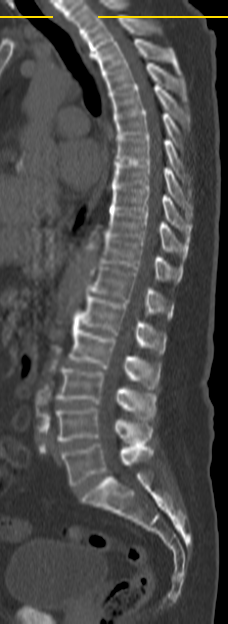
Sagittal CT along the spine; the yellow line, broken over the vertebra, marks the level of the next picture.
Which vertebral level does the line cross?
Level: T1.
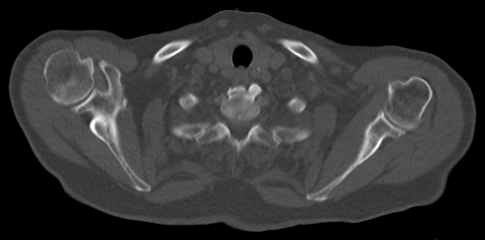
CT, axial slice, bone window.
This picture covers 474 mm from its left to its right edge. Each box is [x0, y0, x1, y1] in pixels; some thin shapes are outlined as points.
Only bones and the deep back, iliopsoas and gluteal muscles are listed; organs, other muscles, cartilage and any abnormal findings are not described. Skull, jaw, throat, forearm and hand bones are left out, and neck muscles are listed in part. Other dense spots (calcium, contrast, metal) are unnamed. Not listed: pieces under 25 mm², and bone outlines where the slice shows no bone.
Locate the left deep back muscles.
At [243, 143, 276, 176].
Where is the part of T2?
Outline 217,123 227,126 231,139 237,141 245,140 251,127 259,124 279,143 272,148 251,139 237,151 227,134 210,142 198,143 195,140.
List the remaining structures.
Right deep back muscles: [195, 141, 233, 173]
Left clavicle: [279, 39, 318, 64]
Left 2nd rib: [272, 127, 308, 142]
Part of C7: [228, 86, 245, 94] and [248, 84, 259, 94]
Right 1st rib: [180, 93, 198, 109]
Right 2nd rib: [174, 124, 209, 139]
Left humerus: [383, 76, 432, 130]
Right humerus: [44, 49, 94, 105]
T1 vertebra: [220, 93, 259, 119]
Right scapula: outline 101,61 119,71 126,103 115,121 123,153 135,172 149,184 147,191 138,190 131,183 107,146 91,132 90,115 71,109 94,87 104,89 107,86 107,78 99,66
Left 1st rib: [287, 98, 305, 111]
Left scapula: outline 381,109 405,132 398,137 386,137 378,149 326,198 307,198 308,193 325,186 352,160 364,125
Right clavicle: [152, 39, 192, 65]